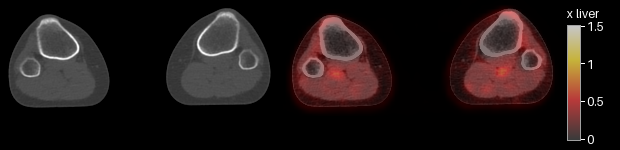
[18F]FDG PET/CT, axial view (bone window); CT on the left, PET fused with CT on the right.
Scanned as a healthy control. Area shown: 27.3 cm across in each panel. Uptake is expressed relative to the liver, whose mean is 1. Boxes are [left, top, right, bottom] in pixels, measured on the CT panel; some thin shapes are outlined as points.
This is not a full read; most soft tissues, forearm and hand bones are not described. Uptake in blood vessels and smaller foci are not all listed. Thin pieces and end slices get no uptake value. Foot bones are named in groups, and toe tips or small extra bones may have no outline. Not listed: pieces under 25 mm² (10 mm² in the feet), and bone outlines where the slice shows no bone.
The slice passes through the lower legs.
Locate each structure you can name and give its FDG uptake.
| Structure | Location | Uptake |
|---|---|---|
| left fibula | [238, 49, 259, 69] | mean uptake 0.1 times the liver's |
| right fibula | [18, 58, 40, 77] | mean uptake 0.1 times the liver's |
| left tibia | [196, 11, 240, 57] | mean uptake 0.1 times the liver's |
| right tibia | [36, 17, 79, 60] | mean uptake 0.1 times the liver's |